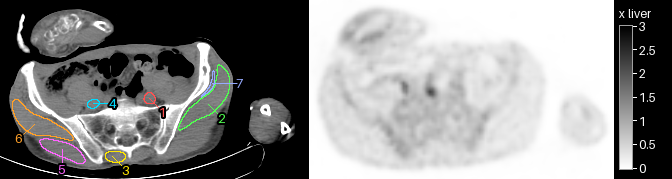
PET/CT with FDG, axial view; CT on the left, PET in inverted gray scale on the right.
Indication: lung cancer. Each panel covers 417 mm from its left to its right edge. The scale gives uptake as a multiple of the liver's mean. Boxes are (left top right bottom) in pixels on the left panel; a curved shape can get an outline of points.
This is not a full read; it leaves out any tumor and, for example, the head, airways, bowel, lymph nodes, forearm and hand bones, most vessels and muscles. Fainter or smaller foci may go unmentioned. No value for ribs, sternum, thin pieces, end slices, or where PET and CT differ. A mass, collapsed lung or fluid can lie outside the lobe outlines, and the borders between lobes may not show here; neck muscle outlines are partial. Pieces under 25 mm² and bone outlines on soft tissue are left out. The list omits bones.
The slice passes through the pelvis.
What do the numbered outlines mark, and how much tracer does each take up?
1: left iliac vein
2: left gluteus medius, mean uptake 0.3 times the liver's
3: right deep back muscles, mean uptake 0.4 times the liver's
4: right iliac vein
5: right gluteus maximus, mean uptake 0.3 times the liver's
6: right gluteus medius, mean uptake 0.4 times the liver's
7: left gluteus minimus
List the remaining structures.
Left iliac artery: (147 83 154 90)
Right iliac artery: (92 91 99 98)
Left deep back muscles: (134 148 151 159)
Left gluteus maximus: (168 121 211 156); mean uptake 0.3 times the liver's
Right gluteus minimus: outline 22,81 27,98 43,114 34,113 24,104 20,91 20,83
Left iliopsoas: (149 65 198 103); mean uptake 0.3 times the liver's
Right iliopsoas: (38 80 92 116); mean uptake 0.4 times the liver's